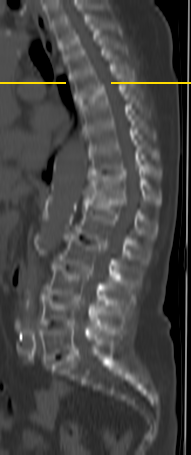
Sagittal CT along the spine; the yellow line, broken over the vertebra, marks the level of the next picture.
The line runs through the body of T6.
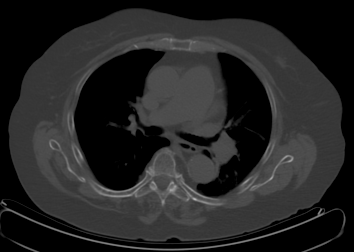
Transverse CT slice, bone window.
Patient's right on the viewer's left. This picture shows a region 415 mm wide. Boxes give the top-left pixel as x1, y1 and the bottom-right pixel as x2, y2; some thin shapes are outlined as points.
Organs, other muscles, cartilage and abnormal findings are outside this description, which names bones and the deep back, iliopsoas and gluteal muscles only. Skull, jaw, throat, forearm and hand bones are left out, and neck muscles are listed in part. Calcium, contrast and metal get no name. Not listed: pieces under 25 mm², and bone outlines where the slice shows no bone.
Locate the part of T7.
At x1=166 y1=182 x2=188 y2=200 and x1=135 y1=181 x2=157 y2=197.
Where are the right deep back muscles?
At x1=136 y1=193 x2=158 y2=212.
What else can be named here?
T6 vertebra: x1=151 y1=149 x2=176 y2=177 and x1=154 y1=190 x2=172 y2=202
Left scapula: x1=249 y1=155 x2=292 y2=190
Right scapula: x1=49 y1=140 x2=86 y2=181
Left deep back muscles: x1=167 y1=197 x2=194 y2=213
Sternum: x1=170 y1=39 x2=193 y2=50
Left ribs: x1=265 y1=85 x2=276 y2=117 and x1=262 y1=142 x2=274 y2=163 and x1=238 y1=176 x2=256 y2=193 and outline 181,176 192,190 202,196 216,199 220,204 208,204 193,199 178,183 177,179
Right ribs: x1=75 y1=63 x2=96 y2=93 and x1=68 y1=113 x2=74 y2=134 and x1=72 y1=143 x2=83 y2=166 and outline 147,170 150,173 148,182 128,196 104,195 93,187 94,183 112,191 127,190 140,182 146,176